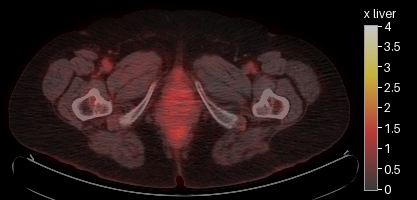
PET/CT with FDG, axial view; PET fused with CT.
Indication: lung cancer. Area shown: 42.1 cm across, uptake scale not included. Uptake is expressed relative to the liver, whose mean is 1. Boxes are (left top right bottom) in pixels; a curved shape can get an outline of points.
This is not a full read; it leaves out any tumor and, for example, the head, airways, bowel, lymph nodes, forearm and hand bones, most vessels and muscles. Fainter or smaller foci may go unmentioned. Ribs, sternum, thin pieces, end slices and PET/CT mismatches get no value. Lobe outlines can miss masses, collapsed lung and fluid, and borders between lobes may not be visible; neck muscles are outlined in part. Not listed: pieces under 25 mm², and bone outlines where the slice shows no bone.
Pelvis.
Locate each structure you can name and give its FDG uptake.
Structures:
Left gluteus maximus: (215 127 273 164); mean uptake 0.3 times the liver's
Right gluteus maximus: (86 130 142 165); mean uptake 0.3 times the liver's
Left iliopsoas: (255 77 271 91)
Right iliopsoas: (90 79 102 90)
Left inferior pubic (ischiopubic) ramus and ischium: outline 195,81 217,107 237,117 233,127 228,128 214,118 196,89; mean uptake 0.2 times the liver's
Right inferior pubic (ischiopubic) ramus and ischium: outline 154,82 154,88 144,108 133,121 122,125 119,119 144,99
Left femur: (253 89 289 118); mean uptake 0.4 times the liver's
Right femur: (72 88 111 120); mean uptake 0.5 times the liver's